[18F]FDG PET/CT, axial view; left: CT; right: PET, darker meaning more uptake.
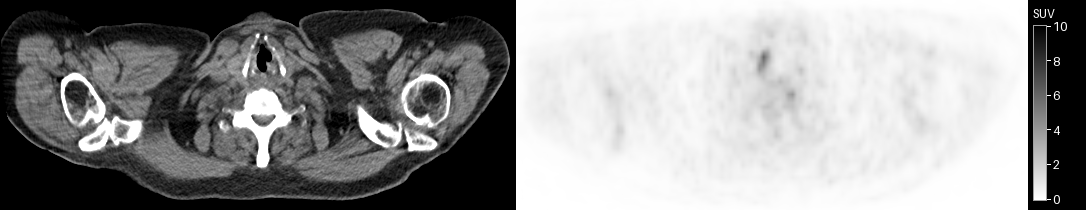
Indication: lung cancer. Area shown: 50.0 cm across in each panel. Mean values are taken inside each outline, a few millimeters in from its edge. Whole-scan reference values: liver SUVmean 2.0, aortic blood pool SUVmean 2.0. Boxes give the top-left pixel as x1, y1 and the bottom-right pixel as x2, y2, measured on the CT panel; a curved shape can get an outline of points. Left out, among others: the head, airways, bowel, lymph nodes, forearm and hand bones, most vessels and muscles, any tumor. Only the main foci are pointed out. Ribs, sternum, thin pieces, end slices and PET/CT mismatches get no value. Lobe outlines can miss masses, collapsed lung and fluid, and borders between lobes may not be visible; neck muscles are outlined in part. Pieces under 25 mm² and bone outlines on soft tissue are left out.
Lower neck.
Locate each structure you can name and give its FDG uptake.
The left thyroid lobe is at x1=287 y1=60 x2=292 y2=74. Right thyroid lobe: x1=228 y1=61 x2=245 y2=84. Left deep back muscles (part), x1=271 y1=126 x2=305 y2=159, SUVmean 1.0. Right deep back muscles (part) x1=220 y1=131 x2=254 y2=161: SUVmean 1.0. Left clavicle, x1=356 y1=105 x2=401 y2=146, SUVmean 0.6. The right clavicle is at x1=110 y1=117 x2=144 y2=144, SUVmean 0.5. The left humerus is at x1=401 y1=74 x2=450 y2=127, SUVmean 0.5. The right humerus is at x1=61 y1=73 x2=105 y2=127, SUVmean 0.7. Left scapula, x1=403 y1=126 x2=436 y2=151, SUVmean 0.5. Right scapula x1=79 y1=118 x2=110 y2=151: SUVmean 1.0. The vertebrae (parts of three levels) are at x1=249 y1=90 x2=276 y2=102 and outline 248,97 258,108 265,108 275,99 283,111 303,106 302,112 294,113 290,121 271,131 265,166 257,164 260,142 254,131 247,125 234,124 234,116 223,110 230,108 240,113 246,109 244,103 and x1=220 y1=122 x2=228 y2=130, SUVmean 1.2.
There is a focus of increased uptake in the lower neck, right of the midline, next to the right thyroid lobe (peak SUV 5.8 in this picture), at x1=241 y1=50 x2=253 y2=73.